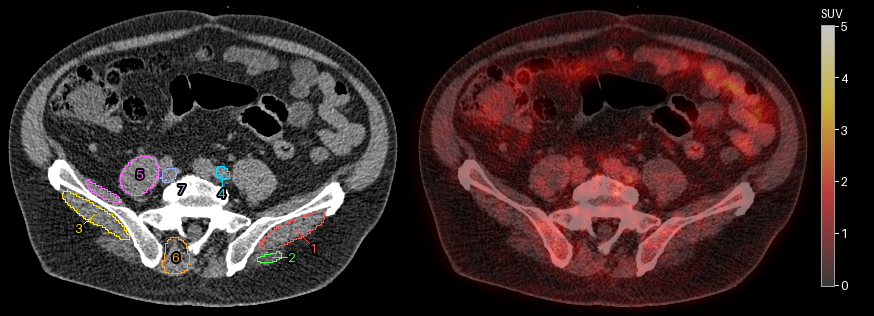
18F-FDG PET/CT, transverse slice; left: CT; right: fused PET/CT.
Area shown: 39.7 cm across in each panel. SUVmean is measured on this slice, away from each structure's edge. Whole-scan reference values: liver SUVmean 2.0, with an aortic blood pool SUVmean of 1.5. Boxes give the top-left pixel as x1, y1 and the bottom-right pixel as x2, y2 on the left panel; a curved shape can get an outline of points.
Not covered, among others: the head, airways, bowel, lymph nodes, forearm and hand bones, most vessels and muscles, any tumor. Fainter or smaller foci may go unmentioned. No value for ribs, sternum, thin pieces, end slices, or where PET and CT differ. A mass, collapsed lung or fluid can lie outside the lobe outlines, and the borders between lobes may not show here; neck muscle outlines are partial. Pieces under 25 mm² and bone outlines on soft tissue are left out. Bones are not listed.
Pelvis.
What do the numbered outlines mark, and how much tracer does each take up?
1: left gluteus medius, SUVmean 0.6
2: left gluteus maximus
3: right gluteus medius, SUVmean 0.6
4: left iliac artery
5: right psoas and iliacus, SUVmean 0.9
6: right deep back muscles, SUVmean 0.9
7: right iliac vein
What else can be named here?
Right iliac artery: x1=159 y1=156 x2=172 y2=170
Left iliac vein: x1=193 y1=159 x2=215 y2=176; SUVmean 1.6, below the liver
Left deep back muscles: x1=199 y1=242 x2=223 y2=276; SUVmean 0.7
Right gluteus maximus: x1=96 y1=236 x2=132 y2=258; SUVmean 0.5
Left psoas: x1=231 y1=159 x2=273 y2=199; SUVmean 0.8
Left iliopsoas: x1=264 y1=197 x2=303 y2=215